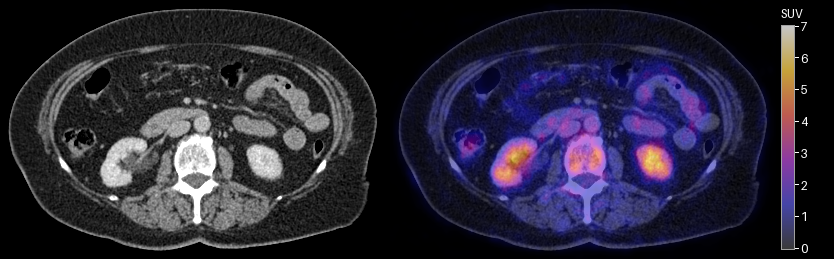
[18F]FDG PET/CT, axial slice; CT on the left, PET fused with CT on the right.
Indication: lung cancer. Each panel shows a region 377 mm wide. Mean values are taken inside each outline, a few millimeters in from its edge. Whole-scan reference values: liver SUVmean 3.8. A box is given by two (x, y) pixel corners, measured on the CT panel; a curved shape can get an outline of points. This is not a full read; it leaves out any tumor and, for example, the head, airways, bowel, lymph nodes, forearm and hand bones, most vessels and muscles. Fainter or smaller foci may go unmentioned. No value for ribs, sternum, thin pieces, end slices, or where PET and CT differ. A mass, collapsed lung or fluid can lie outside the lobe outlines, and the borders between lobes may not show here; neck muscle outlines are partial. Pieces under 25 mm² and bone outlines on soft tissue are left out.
Abdomen.
| Structure | Location | Uptake |
|---|---|---|
| left kidney | (246, 145)-(282, 178) | SUVmean about 4.7, above the liver |
| right kidney | (100, 137)-(146, 187) | SUVmean about 3.5, similar to the liver |
| stomach | (150, 59)-(174, 79) | - |
| aorta | (194, 116)-(209, 132) | SUVmean about 2.3, below the liver |
| inferior vena cava | (167, 120)-(189, 136) | SUVmean about 2.3, below the liver |
| left deep back muscles | (203, 191)-(265, 229) | SUVmean about 0.9 |
| right deep back muscles | (126, 196)-(191, 229) | SUVmean about 0.9 |
| left psoas | (218, 148)-(231, 176) | - |
| right psoas | (158, 153)-(169, 181) | - |
| vertebra | outline (201, 137) (213, 150) (211, 175) (197, 170) (180, 177) (194, 190) (210, 179) (217, 184) (200, 196) (200, 220) (197, 223) (194, 221) (194, 196) (179, 190) (166, 190) (180, 178) (175, 167) (178, 148) | SUVmean about 3.4 |
| right ribs | (60, 160)-(69, 172) and (110, 196)-(117, 200) | - |
| left rib | (317, 160)-(325, 172) | - |
Increased uptake in or close to the left kidney lies at (260, 155)-(265, 160); peak SUV 6.0 in this picture.